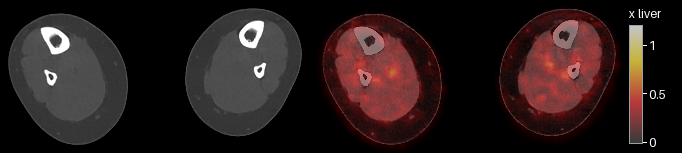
[18F]FDG PET/CT, transverse slice (bone window); left: CT; right: fused PET/CT.
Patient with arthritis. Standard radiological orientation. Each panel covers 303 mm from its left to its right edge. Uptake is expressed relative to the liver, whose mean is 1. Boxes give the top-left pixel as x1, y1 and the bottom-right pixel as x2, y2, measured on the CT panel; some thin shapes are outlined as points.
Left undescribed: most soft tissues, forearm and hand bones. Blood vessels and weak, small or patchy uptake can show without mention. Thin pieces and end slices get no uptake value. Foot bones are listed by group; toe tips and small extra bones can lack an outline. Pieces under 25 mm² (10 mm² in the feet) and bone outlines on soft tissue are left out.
Lower legs.
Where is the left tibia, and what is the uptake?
At x1=238 y1=20 x2=264 y2=48; mean uptake 0.1 times the liver's.
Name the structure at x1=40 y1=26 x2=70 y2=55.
Right tibia, mean uptake 0.1 times the liver's.
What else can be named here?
Right fibula: x1=43 y1=69 x2=56 y2=85
Left fibula: x1=254 y1=62 x2=265 y2=78